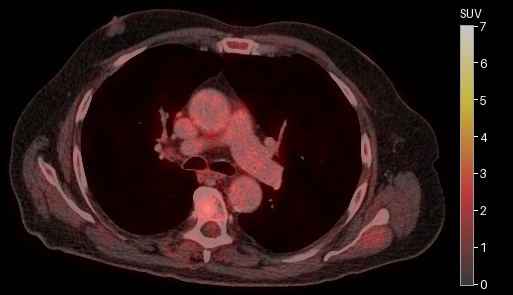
PET/CT with FDG, axial view; PET fused with CT.
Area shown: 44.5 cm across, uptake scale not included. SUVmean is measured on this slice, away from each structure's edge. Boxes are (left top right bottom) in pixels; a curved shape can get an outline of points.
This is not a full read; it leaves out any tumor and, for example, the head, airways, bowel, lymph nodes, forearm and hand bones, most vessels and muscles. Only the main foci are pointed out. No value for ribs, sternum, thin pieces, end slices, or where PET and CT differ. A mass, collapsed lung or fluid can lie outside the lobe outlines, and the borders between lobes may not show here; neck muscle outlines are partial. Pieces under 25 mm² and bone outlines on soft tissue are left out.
The slice passes through the chest.
| Structure | Location | Uptake |
|---|---|---|
| lower lobe of the left lung | (239 178 355 251) | mean SUV 0.3 |
| lower lobe of the right lung | (92 170 197 234) | mean SUV 0.4 |
| upper lobe of the left lung | (224 55 360 182) | mean SUV 0.3 |
| upper lobe of the right lung | (81 46 223 185) | mean SUV 0.3 |
| aorta | (189 89 228 131) and (229 176 261 212) | mean SUV 1.6 |
| pulmonary artery | (219 110 281 183) and (179 138 214 154) | mean SUV 1.6 |
| left paraspinal muscles | (213 246 252 268) | mean SUV 0.7 |
| right paraspinal muscles | (164 241 200 262) | mean SUV 1.0 |
| left scapula | outline 381,209 385,209 388,213 386,222 372,225 353,244 325,259 329,252 338,251 351,243 | - |
| right scapula | outline 39,159 54,170 58,184 65,195 92,220 84,218 69,205 60,191 46,178 | - |
| sternum | (220 38 255 53) | - |
| vertebrae (parts of two levels) | (179 191 232 246) and (204 250 209 260) | mean SUV 2.0 |
| right ribs | (113 49 143 66) and (76 92 91 123) and outline 75,149 80,153 84,182 86,183 86,197 95,214 85,200 76,177 75,163 73,162 | - |
| left ribs | (330 73 355 105) and (361 135 371 166) and (346 184 365 222) and (292 250 315 260) | - |